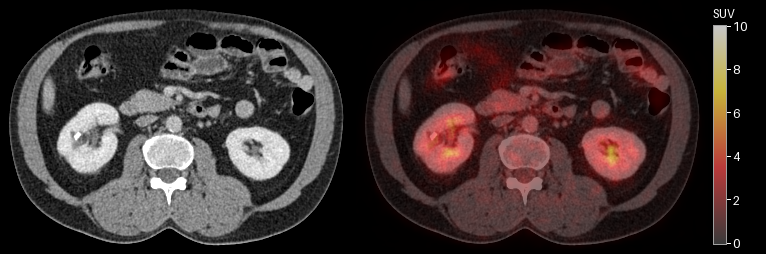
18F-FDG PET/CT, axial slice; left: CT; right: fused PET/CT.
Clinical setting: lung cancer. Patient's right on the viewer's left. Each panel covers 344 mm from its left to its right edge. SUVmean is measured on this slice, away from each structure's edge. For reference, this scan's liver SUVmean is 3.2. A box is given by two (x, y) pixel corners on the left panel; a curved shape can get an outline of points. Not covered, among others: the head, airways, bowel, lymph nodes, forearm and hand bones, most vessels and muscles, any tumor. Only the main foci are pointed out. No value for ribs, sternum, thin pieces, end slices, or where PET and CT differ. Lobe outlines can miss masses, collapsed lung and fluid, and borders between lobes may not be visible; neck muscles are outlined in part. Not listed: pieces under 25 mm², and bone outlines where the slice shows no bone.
The slice passes through the abdomen.
Outlined structures:
- Left kidney: (225, 126)-(289, 179); SUVmean 2.8, similar to the liver
- Right kidney: (58, 103)-(118, 171); SUVmean 2.9, similar to the liver
- Liver: (42, 77)-(54, 110)
- Pancreas: (133, 89)-(172, 111); SUVmean 2.3, below the liver
- Aorta: (165, 115)-(181, 131); SUVmean 2.1, below the liver
- Inferior vena cava: (136, 115)-(155, 125)
- Left deep back muscles: (173, 191)-(238, 231); SUVmean 0.8
- Right deep back muscles: (95, 191)-(164, 231); SUVmean 0.8
- Left psoas: (195, 142)-(215, 177); SUVmean 0.8
- Right psoas: (124, 138)-(141, 179); SUVmean 1.0
- Vertebra: (144, 134)-(194, 168) and outline (153, 178) (158, 178) (167, 185) (171, 185) (178, 178) (183, 178) (184, 188) (175, 188) (171, 192) (168, 204) (164, 189) (152, 187); SUVmean 1.7
On PET there is increased uptake at (251, 146)-(261, 164), in or next to the left kidney (peak SUV 6.6 in this picture). Increased uptake in or close to the right kidney lies at (88, 149)-(101, 155); peak SUV 6.0 in this picture.